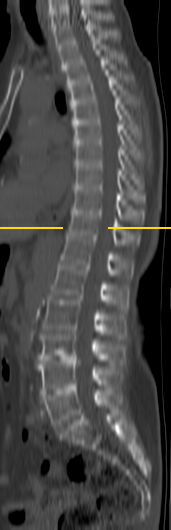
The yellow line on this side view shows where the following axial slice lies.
Level: T11.
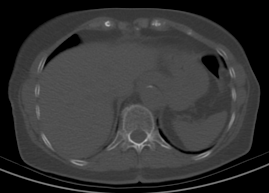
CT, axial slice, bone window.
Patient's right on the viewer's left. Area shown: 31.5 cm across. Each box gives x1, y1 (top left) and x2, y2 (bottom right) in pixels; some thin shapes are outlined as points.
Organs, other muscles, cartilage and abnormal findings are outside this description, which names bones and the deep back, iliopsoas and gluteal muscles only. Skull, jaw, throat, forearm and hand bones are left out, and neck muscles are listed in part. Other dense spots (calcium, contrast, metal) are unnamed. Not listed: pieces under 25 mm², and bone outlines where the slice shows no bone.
| Structure | Location |
|---|---|
| T11 vertebra | x1=120 y1=105 x2=155 y2=151 |
| left 6th rib | x1=218 y1=49 x2=227 y2=59 |
| left 7th rib | x1=229 y1=68 x2=234 y2=78 |
| left 8th rib | x1=232 y1=89 x2=235 y2=100 |
| left 9th rib | x1=228 y1=113 x2=234 y2=129 |
| left 10th rib | x1=192 y1=151 x2=210 y2=159 |
| left 11th rib | x1=155 y1=132 x2=170 y2=148 |
| right 6th rib | x1=37 y1=59 x2=45 y2=72 |
| right 7th rib | x1=35 y1=86 x2=39 y2=97 |
| right 8th rib | x1=36 y1=106 x2=39 y2=118 |
| right 9th rib | x1=41 y1=134 x2=53 y2=150 |
| right 10th rib | x1=71 y1=160 x2=87 y2=165 |
| right 11th rib | x1=107 y1=132 x2=121 y2=149 |
| left deep back muscles | x1=142 y1=150 x2=183 y2=167 |
| right deep back muscles | x1=94 y1=151 x2=135 y2=169 |